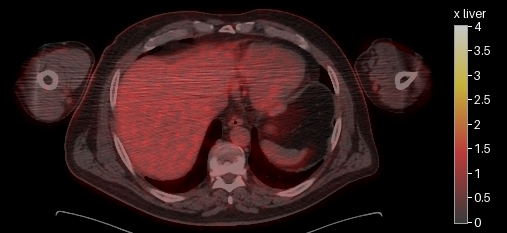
FDG PET/CT, axial slice; fused image.
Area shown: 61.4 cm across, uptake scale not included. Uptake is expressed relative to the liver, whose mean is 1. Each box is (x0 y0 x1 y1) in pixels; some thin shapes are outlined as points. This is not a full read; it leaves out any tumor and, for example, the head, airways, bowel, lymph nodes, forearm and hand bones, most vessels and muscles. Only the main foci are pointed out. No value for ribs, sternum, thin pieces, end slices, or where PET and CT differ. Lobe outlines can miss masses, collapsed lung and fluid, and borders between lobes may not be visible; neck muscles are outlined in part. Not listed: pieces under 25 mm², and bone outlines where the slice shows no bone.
Lower chest and upper abdomen.
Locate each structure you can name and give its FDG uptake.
| Structure | Location | Uptake |
|---|---|---|
| liver | (118 50 230 179) | mean uptake on this slice 1.0 times the whole liver's mean |
| left lower lobe | outline 251,129 256,132 257,143 262,154 272,166 280,170 300,171 321,163 312,173 293,186 277,188 262,183 248,164 251,151 | mean uptake 0.3 times the liver's |
| right lower lobe | outline 214,120 220,123 220,134 209,148 205,159 205,174 198,184 187,190 176,192 161,189 146,179 170,181 186,176 197,161 206,132 | mean uptake 0.3 times the liver's |
| right middle lobe | (150 47 158 52) | - |
| left upper lobe | (319 68 332 89) | - |
| spleen | (261 141 305 164) | - |
| stomach | (267 125 272 131) | - |
| myocardium | (249 52 304 111) | mean uptake 0.8 times the liver's |
| left ventricle | (280 60 297 78) | mean uptake 0.6 times the liver's |
| right ventricle | (236 43 288 82) | mean uptake 0.7 times the liver's |
| aorta | (229 126 249 146) | mean uptake 0.8 times the liver's |
| inferior vena cava | (208 95 226 118) | mean uptake 0.8 times the liver's |
| left deep back muscles | (234 188 268 206) | mean uptake 0.3 times the liver's |
| right deep back muscles | (188 190 226 208) | mean uptake 0.3 times the liver's |
| left humerus | (395 71 416 89) | mean uptake 0.2 times the liver's |
| right humerus | (37 70 58 89) | mean uptake 0.3 times the liver's |
| sternum | (220 25 234 32) | - |
| vertebrae (parts of two levels) | (211 158 242 175) and (212 180 245 190) and (228 197 232 202) | - |
| right ribs | (110 72 119 109) and outline 115,136 121,143 134,174 127,167 117,150 and (211 172 213 179) and (151 189 184 201) | - |
| left ribs | (300 39 306 49) and (328 66 338 93) and (331 119 340 150) and outline 310,179 313,179 311,184 297,194 291,196 276,194 299,186 | - |